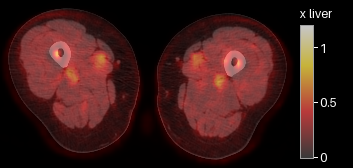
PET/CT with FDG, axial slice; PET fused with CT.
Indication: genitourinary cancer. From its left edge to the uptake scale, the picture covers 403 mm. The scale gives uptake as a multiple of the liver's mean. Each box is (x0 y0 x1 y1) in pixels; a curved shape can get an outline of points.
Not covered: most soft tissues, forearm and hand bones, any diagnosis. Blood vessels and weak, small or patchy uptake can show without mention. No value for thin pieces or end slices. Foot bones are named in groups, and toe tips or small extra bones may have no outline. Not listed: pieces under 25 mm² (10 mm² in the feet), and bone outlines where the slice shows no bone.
Thighs.
Structures:
- Left femur: (224 50 245 76); mean uptake 0.3 times the liver's
- Right femur: (49 41 70 67); mean uptake 0.3 times the liver's